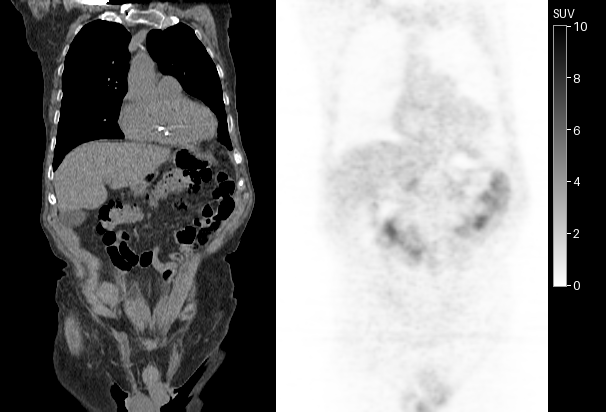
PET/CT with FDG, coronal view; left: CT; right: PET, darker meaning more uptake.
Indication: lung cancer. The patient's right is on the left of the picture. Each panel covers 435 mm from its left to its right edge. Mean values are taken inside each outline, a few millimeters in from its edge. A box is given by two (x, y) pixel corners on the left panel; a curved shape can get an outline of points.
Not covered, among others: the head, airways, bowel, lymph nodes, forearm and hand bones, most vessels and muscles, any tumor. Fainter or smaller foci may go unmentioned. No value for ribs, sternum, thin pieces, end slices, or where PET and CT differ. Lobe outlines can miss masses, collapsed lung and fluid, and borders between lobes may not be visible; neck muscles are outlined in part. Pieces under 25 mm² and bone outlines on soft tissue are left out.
The plane lies in the front part of the trunk.
Gallbladder, (59, 208)-(86, 226), SUVmean 1.1. The liver is at (54, 142)-(170, 212), SUVmean 1.7. Right lower lobe at (53, 154)-(64, 168). The right middle lobe is at (54, 97)-(122, 154), SUVmean 0.3. The left upper lobe is at outline (175, 24) (185, 24) (192, 30) (216, 69) (221, 88) (221, 100) (223, 101) (230, 149) (218, 139) (218, 125) (220, 122) (215, 112) (198, 96) (191, 95) (185, 91) (176, 76) (161, 72) (158, 62) (149, 51) (147, 37) (150, 32) (152, 30) (160, 30) (162, 32), SUVmean 0.2. Right upper lobe (62, 21)-(129, 104): SUVmean 0.2. The stomach is at (175, 150)-(202, 166) and (132, 172)-(155, 192), SUVmean 1.0. The myocardium is at (166, 99)-(217, 141), SUVmean 1.2. The right atrium is at (118, 94)-(150, 141), SUVmean 1.4. Left ventricle, (183, 107)-(210, 136), SUVmean 1.2. Right ventricle, (147, 116)-(190, 145), SUVmean 1.2. The aorta is at (128, 52)-(162, 115), SUVmean 1.3. Portal and splenic vein at (107, 180)-(110, 183). Junction of the right ventricular outflow tract and the main pulmonary artery, (156, 75)-(185, 111), SUVmean 1.2. Right clavicle at (121, 4)-(130, 12). The sternum is at (125, 7)-(163, 25). The right ribs are at (100, 11)-(119, 21) and (75, 26)-(80, 33) and (63, 45)-(67, 53) and (58, 64)-(63, 74) and (57, 90)-(62, 98) and (54, 110)-(58, 123) and (51, 137)-(54, 149) and (48, 165)-(52, 177) and (48, 193)-(54, 203). Left ribs at (163, 17)-(177, 25) and (196, 30)-(200, 38) and (207, 49)-(212, 57) and (216, 66)-(221, 76) and (222, 94)-(227, 104) and (227, 116)-(231, 130) and (234, 150)-(240, 162).
Further areas of uptake in the abdomen or pelvis: (108, 223)-(121, 241), (197, 215)-(210, 227), (215, 180)-(221, 190), (207, 193)-(214, 199), (136, 251)-(143, 254) and (217, 200)-(219, 205); brightest of these: peak SUV 5.9 in this picture.